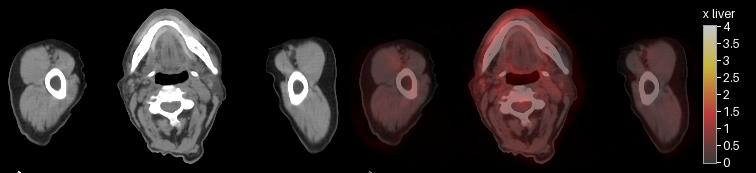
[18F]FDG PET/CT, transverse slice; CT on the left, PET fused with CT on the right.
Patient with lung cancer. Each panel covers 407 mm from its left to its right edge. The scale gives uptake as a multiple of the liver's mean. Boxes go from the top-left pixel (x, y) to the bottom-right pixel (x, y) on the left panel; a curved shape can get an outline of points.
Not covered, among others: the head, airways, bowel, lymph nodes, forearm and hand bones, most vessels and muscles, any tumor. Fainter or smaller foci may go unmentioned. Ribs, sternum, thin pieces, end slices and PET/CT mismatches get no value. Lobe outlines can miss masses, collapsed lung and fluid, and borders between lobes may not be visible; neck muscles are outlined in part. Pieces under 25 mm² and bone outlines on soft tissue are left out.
Level of the upper cervical spine.
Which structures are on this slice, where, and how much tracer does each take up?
Anatomy and uptake:
Left humerus: (288, 72) to (307, 104); about 0.3 x liver
Right humerus: (45, 68) to (65, 98); about 0.4 x liver
Cervical vertebrae (parts of two levels): (163, 86) to (172, 90) and outline (177, 89) (183, 93) (183, 99) (193, 104) (176, 116) (178, 123) (173, 125) (166, 116) (151, 112) (148, 101) (160, 91) (171, 95)